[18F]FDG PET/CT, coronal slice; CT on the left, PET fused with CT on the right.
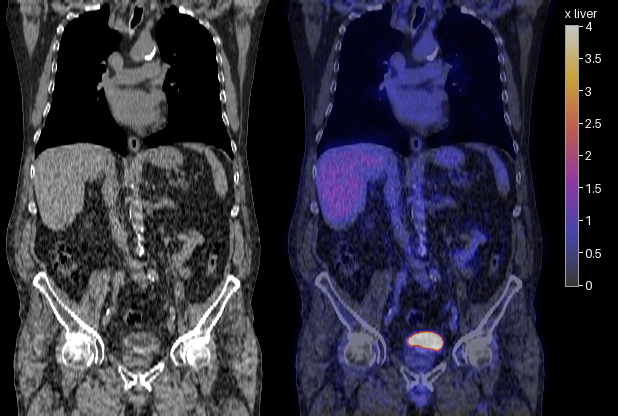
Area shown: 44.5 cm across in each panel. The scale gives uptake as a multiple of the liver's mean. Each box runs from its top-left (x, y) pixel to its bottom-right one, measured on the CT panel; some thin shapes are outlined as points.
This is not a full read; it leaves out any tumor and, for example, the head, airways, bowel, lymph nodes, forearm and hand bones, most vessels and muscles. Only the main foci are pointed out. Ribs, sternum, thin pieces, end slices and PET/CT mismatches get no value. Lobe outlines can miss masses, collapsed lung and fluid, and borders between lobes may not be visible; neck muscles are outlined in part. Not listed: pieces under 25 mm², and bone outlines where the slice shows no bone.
The plane lies in the middle of the trunk.
Outlined structures:
- Bladder: (123, 332) to (159, 359); peak above the display maximum of 4 x liver
- Right kidney: (86, 222) to (91, 227)
- Liver: (35, 144) to (103, 230); mean uptake on this slice 1.1 times the whole liver's mean
- Lower lobe of the left lung: (146, 88) to (232, 155); about 0.2 x liver
- Lower lobe of the right lung: (36, 109) to (126, 155); about 0.2 x liver
- Middle lobe of the right lung: (46, 78) to (107, 124); about 0.2 x liver
- Upper lobe of the left lung: (156, 6) to (218, 121); about 0.2 x liver
- Upper lobe of the right lung: (56, 6) to (118, 80); about 0.2 x liver
- Pancreas: (180, 181) to (188, 190)
- Spleen: outline (184, 144) (202, 144) (203, 147) (208, 147) (209, 150) (212, 150) (213, 155) (216, 156) (222, 166) (226, 178) (226, 193) (217, 193) (214, 187) (213, 172) (206, 153) (197, 152) (196, 149) (189, 149); about 0.5 x liver
- Stomach with its contents: (149, 147) to (182, 168); about 0.8 x liver
- Left atrium: (111, 91) to (157, 127); about 0.7 x liver
- Aorta: (127, 172) to (142, 240) and (130, 41) to (155, 58); about 0.7 x liver
- Left iliac artery: (146, 269) to (158, 281) and (170, 307) to (175, 318)
- Right iliac artery: (107, 288) to (117, 315)
- Left iliac vein: (132, 263) to (146, 287) and (167, 316) to (174, 334); about 0.6 x liver
- Right iliac vein: (113, 269) to (123, 287) and (102, 316) to (109, 327)
- IVC: (100, 150) to (126, 249); about 0.8 x liver
- Portal or splenic vein: (177, 175) to (183, 184) and (89, 175) to (98, 180)
- Pulmonary artery: (111, 63) to (158, 83); about 0.7 x liver
- Left gluteus medius: (233, 313) to (246, 340) and (238, 303) to (240, 309); about 0.2 x liver
- Right gluteus medius: (29, 300) to (41, 343); about 0.2 x liver
- Left gluteus minimus: (217, 300) to (235, 349); about 0.2 x liver
- Right gluteus minimus: (41, 294) to (56, 349); about 0.3 x liver
- Left iliopsoas muscle: (176, 282) to (224, 334) and (202, 357) to (219, 393); about 0.2 x liver
- Right iliopsoas muscle: (53, 272) to (107, 327) and (63, 372) to (74, 393); about 0.2 x liver
- Left iliac bone and acetabulum: outline (228, 275) (237, 278) (239, 284) (234, 293) (227, 297) (221, 310) (221, 315) (218, 316) (215, 324) (210, 328) (208, 340) (204, 340) (203, 343) (194, 343) (185, 362) (179, 362) (178, 365) (175, 365) (170, 359) (170, 350) (173, 344) (183, 335) (192, 332) (207, 310) (219, 299); about 0.3 x liver
- Left pubis: (140, 363) to (163, 390); about 0.3 x liver
- Right iliac bone and acetabulum: outline (39, 272) (44, 272) (49, 287) (52, 288) (53, 293) (63, 303) (63, 306) (67, 310) (71, 310) (81, 322) (84, 322) (89, 328) (93, 328) (93, 331) (96, 332) (104, 347) (104, 359) (102, 362) (94, 362) (94, 353) (88, 349) (85, 343) (67, 343) (66, 328) (59, 321) (56, 313) (53, 312) (48, 297) (33, 284) (35, 275) (38, 275); about 0.3 x liver
- Right pubis: (119, 366) to (136, 390); about 0.4 x liver
- Left femur: (187, 344) to (210, 368); about 0.1 x liver
- Right femur: (62, 338) to (93, 365); about 0.1 x liver
- Right ribs: (86, 3) to (98, 12) and (67, 13) to (76, 18) and (57, 25) to (63, 33) and (53, 41) to (58, 49) and (52, 63) to (56, 71) and (48, 81) to (53, 93) and (43, 103) to (49, 115) and (34, 131) to (39, 143) and (31, 166) to (33, 177) and (29, 203) to (32, 205)
- Left ribs: (179, 6) to (192, 15) and (200, 22) to (209, 27) and (214, 38) to (219, 43) and (217, 56) to (221, 65) and (218, 72) to (223, 80) and (220, 91) to (224, 102) and (222, 113) to (227, 124) and (231, 141) to (235, 152) and (235, 172) to (237, 180)
On PET there is increased uptake at (126, 332) to (161, 349), in or next to the bladder (peak above the display maximum of 4 x liver).